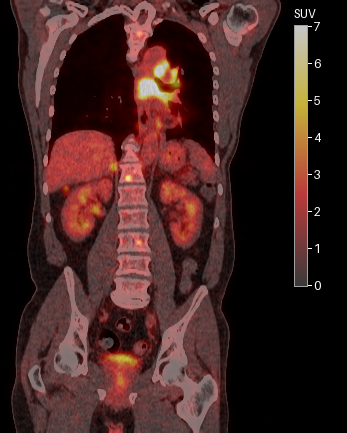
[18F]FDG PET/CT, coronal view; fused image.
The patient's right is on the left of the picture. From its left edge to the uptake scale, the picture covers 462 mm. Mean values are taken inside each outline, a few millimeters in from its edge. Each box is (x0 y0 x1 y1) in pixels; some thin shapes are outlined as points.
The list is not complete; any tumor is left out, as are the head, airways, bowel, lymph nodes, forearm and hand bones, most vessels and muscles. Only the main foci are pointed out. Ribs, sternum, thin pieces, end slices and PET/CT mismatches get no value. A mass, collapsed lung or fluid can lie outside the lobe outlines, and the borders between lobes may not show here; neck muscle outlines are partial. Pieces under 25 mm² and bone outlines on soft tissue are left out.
The plane lies in the back part of the trunk.
[{"structure": "right adrenal gland", "location": "(105 169 112 177)"}, {"structure": "urinary bladder", "location": "(115 356 135 363)"}, {"structure": "left kidney", "location": "(160 180 202 248)", "uptake": "SUVmean 2.4"}, {"structure": "right kidney", "location": "(60 180 111 241)", "uptake": "SUVmean 2.5"}, {"structure": "liver", "location": "(46 131 113 190)", "uptake": "SUVmean 2.3"}, {"structure": "left lower lobe", "location": "(167 118 213 156)", "uptake": "SUVmean 0.5"}, {"structure": "right lower lobe", "location": "(49 67 136 158)", "uptake": "SUVmean 0.5"}, {"structure": "left upper lobe", "location": "(148 21 212 123)", "uptake": "SUVmean 0.4"}, {"structure": "right upper lobe", "location": "(60 15 127 76)", "uptake": "SUVmean 0.4"}, {"structure": "pancreas", "location": "(183 174 196 185)"}, {"structure": "spleen", "location": "(186 141 216 183)", "uptake": "SUVmean 1.6"}, {"structure": "stomach", "location": "(158 142 186 170)", "uptake": "SUVmean 2.3"}, {"structure": "aorta", "location": "(141 131 157 164) and (144 47 165 68)", "uptake": "SUVmean 2.0"}, {"structure": "left iliac vein", "location": "(147 313 155 325)"}, {"structure": "pulmonary artery", "location": "(160 69 171 81)"}, {"structure": "left deep back muscles", "location": "(154 0 160 3)"}, {"structure": "right deep back muscles", "location": "(122 0 138 6)"}, {"structure": "right gluteus maximus", "location": "(34 407 44 426) and (27 339 31 348)", "uptake": "SUVmean 0.6"}, {"structure": "left gluteus medius", "location": "(194 296 217 370)", "uptake": "SUVmean 0.7"}, {"structure": "right gluteus medius", "location": "(29 274 64 363)", "uptake": "SUVmean 0.6"}, {"structure": "left gluteus minimus", "location": "(183 319 200 372)", "uptake": "SUVmean 0.8"}, {"structure": "right gluteus minimus", "location": "outline 65,302 69,307 68,327 61,342 49,359 45,359 62,318", "uptake": "SUVmean 0.7"}, {"structure": "left iliopsoas", "location": "outline 149,199 157,214 160,228 168,247 169,258 171,259 171,269 173,270 173,295 171,296 173,303 171,308 174,311 192,294 190,306 186,312 167,329 162,329 160,325 153,291 153,272 151,267 153,249 149,243 152,228 148,220 151,203", "uptake": "SUVmean 0.7"}, {"structure": "right iliopsoas", "location": "(74 202 116 316)", "uptake": "SUVmean 0.7"}, {"structure": "left ilium and acetabulum", "location": "outline 201,285 206,287 207,293 191,315 182,334 182,350 184,351 186,363 185,365 169,365 160,368 158,372 163,375 166,383 162,383 159,380 153,381 152,375 155,372 164,332 185,316", "uptake": "SUVmean 0.9"}, {"structure": "left inferior pubic (ischiopubic) ramus", "location": "(128 392 135 404)"}, {"structure": "right ilium and acetabulum", "location": "(59 266 87 374)", "uptake": "SUVmean 0.8"}, {"structure": "right inferior pubic (ischiopubic) ramus", "location": "(97 388 105 398)"}, {"structure": "sacrum", "location": "(112 296 147 306)", "uptake": "SUVmean 1.0"}, {"structure": "left clavicle", "location": "(199 4 217 16)", "uptake": "SUVmean 0.8"}, {"structure": "right clavicle", "location": "(67 2 86 16)", "uptake": "SUVmean 0.8"}, {"structure": "left femur", "location": "(162 360 217 432)", "uptake": "SUVmean 0.5"}, {"structure": "right femur", "location": "(54 349 77 374) and (28 366 44 393)", "uptake": "SUVmean 0.4"}, {"structure": "left humerus", "location": "(226 4 257 35)", "uptake": "SUVmean 0.5"}, {"structure": "right humerus", "location": "(40 6 49 16)"}, {"structure": "left scapula", "location": "(222 19 241 46) and (208 11 217 25)", "uptake": "SUVmean 1.0"}, {"structure": "right scapula", "location": "outline 56,13 77,13 78,18 75,25 60,31 55,39 42,71 39,98 36,106 35,81 40,51 43,43 48,38 46,22 and (47 0 61 5)", "uptake": "SUVmean 0.9"}, {"structure": "vertebrae (parts of 11 levels)", "location": "(134 2 154 12) and (162 2 168 10) and (120 6 138 20) and (130 13 154 31) and (129 30 147 46) and (128 45 140 59) and (124 144 136 160) and (120 163 143 181) and (118 186 146 205) and (118 208 147 228) and (117 232 149 250) and (116 255 149 275) and (113 277 149 299)", "uptake": "SUVmean 1.6"}, {"structure": "right ribs", "location": "outline 114,6 118,6 120,12 109,14 108,16 93,21 88,25 88,22 95,15 100,15 109,7 and (125 24 128 31) and (69 36 75 44) and (60 51 64 59) and (54 69 58 78) and (50 86 54 95) and (49 107 53 115) and (46 129 49 140) and (44 156 47 166) and (43 184 45 194) and (46 214 49 220)"}, {"structure": "left ribs", "location": "(172 9 176 12) and (153 19 161 23) and (198 34 206 42) and (209 52 214 61) and (213 67 218 74) and (213 81 217 89) and (213 96 217 104) and (213 112 218 121) and (214 133 218 143) and (215 154 218 166) and (218 184 221 194) and (214 217 218 228)"}]
Increased uptake in or close to the right kidney lies at (83 223 86 226) and (93 206 97 213); brightest of these: peak SUV 4.5 in this picture.
An area of increased uptake lies in the chest, left of the midline, next to the left upper lobe and the aorta, covering (136 60 180 106); peak above SUV 7, the top of the scale. A focus of increased uptake lies in the lower chest or upper abdomen, left of the midline, at (156 122 160 125); peak SUV 4.1 in this picture.
There is increased uptake at (111 165 114 170) (peak SUV 5.0 in this picture).